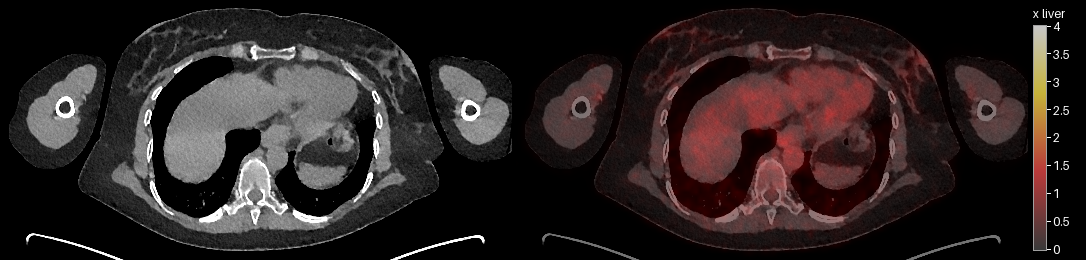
[18F]FDG PET/CT, axial slice; CT on the left, PET fused with CT on the right.
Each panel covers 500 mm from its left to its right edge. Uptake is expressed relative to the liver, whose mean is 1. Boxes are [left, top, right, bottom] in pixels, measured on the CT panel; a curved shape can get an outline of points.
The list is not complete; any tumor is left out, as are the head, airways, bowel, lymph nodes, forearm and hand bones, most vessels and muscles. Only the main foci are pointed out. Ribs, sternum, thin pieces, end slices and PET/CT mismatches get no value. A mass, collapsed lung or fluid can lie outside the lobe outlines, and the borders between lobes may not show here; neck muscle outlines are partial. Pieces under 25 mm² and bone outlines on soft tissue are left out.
Level of the lung bases and upper abdomen.
Liver at [164, 73, 291, 182]. Lower lobe of the left lung: outline 362,142 372,142 374,148 366,181 352,198 327,215 310,215 298,210 276,184 276,177 287,164 288,154 292,153 292,167 302,186 313,191 335,188 355,170 361,158. Lower lobe of the right lung at outline 166,105 174,107 163,128 160,156 166,175 183,185 200,185 213,178 226,158 227,136 232,131 257,130 260,133 257,147 245,153 238,163 228,198 208,215 192,216 176,210 166,204 156,190 150,119 155,108. Middle lobe of the right lung: [155, 56, 229, 107]. The upper lobe of the left lung is at [358, 119, 375, 141]. Spleen at [298, 165, 347, 188]. Heart muscle, [301, 77, 356, 133], about 0.9 x liver. Left ventricle [328, 83, 350, 107]: about 0.8 x liver. Right ventricle, [281, 68, 333, 99], about 0.8 x liver. The aorta is at [267, 145, 287, 168], about 1.0 x liver. IVC, [230, 113, 260, 129], about 0.9 x liver. The left paraspinal muscles are at [258, 211, 300, 228], about 0.3 x liver. Right paraspinal muscles, [215, 211, 250, 230], about 0.3 x liver. The left humerus is at [462, 99, 481, 119], about 0.1 x liver. The right humerus is at [55, 96, 74, 118], about 0.1 x liver. Sternum: [252, 47, 293, 58]. Vertebrae (parts of two levels) [227, 159, 283, 215] and [252, 209, 258, 224]: about 0.7 x liver. Right ribs: [175, 63, 188, 73] and [152, 86, 162, 99] and [144, 109, 151, 123] and [147, 140, 153, 160] and [149, 180, 171, 213] and [198, 192, 237, 222]. The left ribs are at [345, 64, 359, 79] and [372, 91, 379, 102] and [377, 114, 382, 127] and [374, 140, 377, 157] and [354, 172, 373, 200] and [272, 191, 288, 210] and [290, 210, 328, 222].